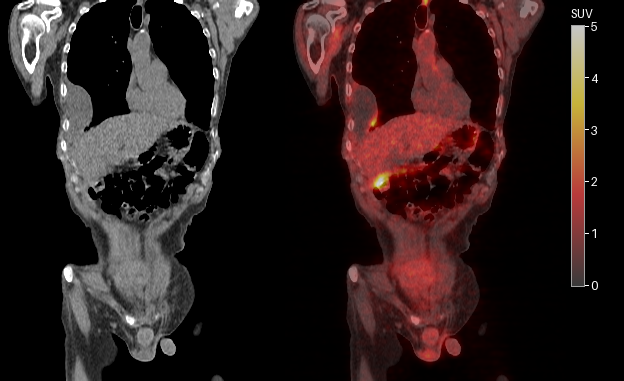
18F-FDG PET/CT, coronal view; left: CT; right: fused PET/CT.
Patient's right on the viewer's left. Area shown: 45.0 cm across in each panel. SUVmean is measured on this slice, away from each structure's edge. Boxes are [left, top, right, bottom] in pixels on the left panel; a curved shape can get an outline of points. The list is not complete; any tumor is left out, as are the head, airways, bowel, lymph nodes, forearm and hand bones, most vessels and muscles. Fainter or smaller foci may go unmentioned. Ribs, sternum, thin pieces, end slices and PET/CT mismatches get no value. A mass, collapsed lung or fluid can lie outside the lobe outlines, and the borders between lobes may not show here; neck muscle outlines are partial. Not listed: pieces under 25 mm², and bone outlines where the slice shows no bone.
The plane lies in the front part of the trunk.
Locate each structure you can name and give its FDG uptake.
Bladder [115, 250, 154, 290]: SUV up to 2.0 here. Gallbladder: [107, 165, 113, 172]. The liver is at [69, 113, 176, 189], mean SUV 1.5 outside the focus. Lower lobe of the left lung at [196, 122, 209, 129]. Middle lobe of the right lung [83, 79, 128, 125]: mean SUV 0.3. Upper lobe of the left lung, [145, 0, 212, 123], mean SUV 0.2. Upper lobe of the right lung, [67, 0, 134, 85], mean SUV 0.3. Stomach with its contents [166, 124, 192, 164] and [135, 152, 150, 164]: mean SUV 1.1. Heart muscle outline 158,81 175,84 183,92 187,99 187,106 182,115 171,117 153,108 149,102 147,92 156,92 156,83: mean SUV 0.9. The right atrium is at [123, 75, 141, 110], mean SUV 0.7. Left ventricle [158, 90, 182, 113] and [149, 84, 156, 91]: mean SUV 0.8. Right ventricle [138, 92, 159, 113]: mean SUV 0.9. The aorta is at [133, 32, 152, 89], mean SUV 1.1. The pulmonary trunk is at [149, 58, 167, 82], mean SUV 1.0. The right iliopsoas muscle is at [76, 289, 85, 309]. The right iliac bone is at [63, 265, 72, 281]. Right pubic bone near the pubic tubercle at [125, 315, 136, 324]. Right clavicle: [37, 0, 59, 7]. Left humerus: [235, 0, 251, 18]. Right humerus [21, 13, 44, 72]: mean SUV 0.5. The right scapula is at [40, 6, 60, 31] and [18, 0, 33, 8], mean SUV 0.6. Right ribs: [80, 8, 87, 14] and [69, 23, 75, 31] and [63, 43, 68, 52] and [62, 62, 66, 72] and [60, 84, 65, 95] and [63, 120, 67, 129] and [62, 141, 64, 149]. Left ribs at [174, 0, 181, 3] and [191, 11, 199, 18] and [203, 28, 209, 37] and [208, 49, 214, 57] and [212, 68, 217, 78] and [210, 96, 216, 115] and [210, 130, 215, 138] and [215, 152, 217, 157].
There is a focus of increased uptake at the edge of the liver (peak above the display maximum of SUV 5), at [90, 176, 98, 187]. There is a focus of increased uptake in the chest, near the midline (SUV up to 3.6 here), at [138, 0, 142, 5].